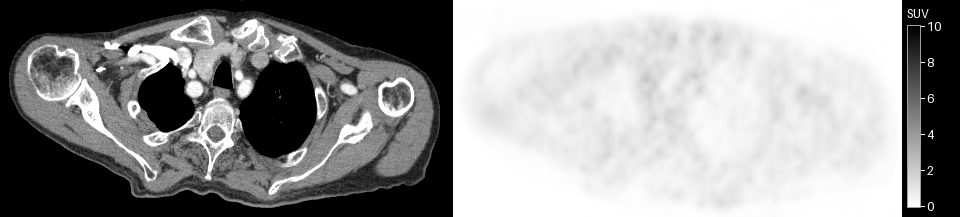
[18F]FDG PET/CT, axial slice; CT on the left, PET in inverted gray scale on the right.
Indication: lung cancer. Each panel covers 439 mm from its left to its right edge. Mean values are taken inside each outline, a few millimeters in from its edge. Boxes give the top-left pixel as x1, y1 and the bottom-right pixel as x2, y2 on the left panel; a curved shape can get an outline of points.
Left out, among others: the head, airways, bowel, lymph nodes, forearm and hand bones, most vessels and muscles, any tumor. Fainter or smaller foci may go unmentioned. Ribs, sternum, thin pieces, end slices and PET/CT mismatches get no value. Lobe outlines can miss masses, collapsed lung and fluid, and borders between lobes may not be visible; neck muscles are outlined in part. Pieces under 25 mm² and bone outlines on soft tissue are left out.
The slice passes through the chest.
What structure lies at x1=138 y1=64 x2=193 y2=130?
Right upper lobe, SUVmean about 0.5.
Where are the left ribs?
At x1=280 y1=39 x2=301 y2=62 and x1=315 y1=89 x2=326 y2=118 and x1=285 y1=149 x2=304 y2=165.
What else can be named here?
Left scapula: outline 365,112 371,117 371,127 359,140 353,144 337,145 320,166 300,181 283,182 274,193 269,192 276,181 300,176 318,165 338,140 343,127 357,123; SUVmean about 0.6
Right scapula: outline 82,80 98,99 104,127 144,159 155,172 153,178 148,180 143,167 133,156 88,123 76,104 66,105 66,100; SUVmean about 0.9
Right humerus: x1=28 y1=45 x2=81 y2=100; SUVmean about 0.5
Right ribs: x1=143 y1=53 x2=173 y2=76 and x1=129 y1=102 x2=139 y2=117 and x1=177 y1=113 x2=200 y2=129 and x1=145 y1=131 x2=172 y2=144
Vertebra: outline 215,104 231,108 233,130 226,135 221,126 212,124 205,130 205,135 214,144 223,139 230,139 233,144 216,156 210,178 206,178 208,151 199,141 189,140 188,135 199,130 206,108; SUVmean about 1.2
Left deep back muscles: x1=217 y1=151 x2=245 y2=175; SUVmean about 0.6
Right thyroid lobe: x1=194 y1=43 x2=225 y2=79; SUVmean about 1.1
Right clavicle: x1=170 y1=18 x2=212 y2=43; SUVmean about 1.2
Sternum: x1=235 y1=21 x2=257 y2=38
Left clavicle: x1=249 y1=26 x2=269 y2=46
Left humerus: x1=378 y1=77 x2=413 y2=116; SUVmean about 0.6
Right deep back muscles: x1=175 y1=144 x2=207 y2=169; SUVmean about 0.8
Left thyroid lobe: x1=226 y1=43 x2=241 y2=63
Left upper lobe: x1=240 y1=61 x2=316 y2=157; SUVmean about 0.4